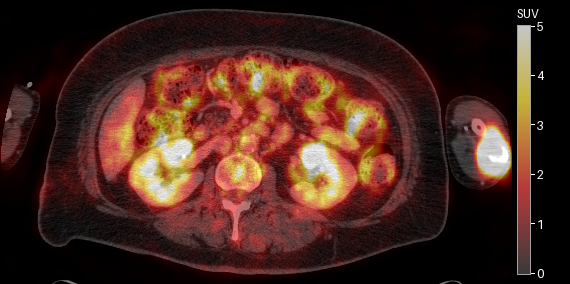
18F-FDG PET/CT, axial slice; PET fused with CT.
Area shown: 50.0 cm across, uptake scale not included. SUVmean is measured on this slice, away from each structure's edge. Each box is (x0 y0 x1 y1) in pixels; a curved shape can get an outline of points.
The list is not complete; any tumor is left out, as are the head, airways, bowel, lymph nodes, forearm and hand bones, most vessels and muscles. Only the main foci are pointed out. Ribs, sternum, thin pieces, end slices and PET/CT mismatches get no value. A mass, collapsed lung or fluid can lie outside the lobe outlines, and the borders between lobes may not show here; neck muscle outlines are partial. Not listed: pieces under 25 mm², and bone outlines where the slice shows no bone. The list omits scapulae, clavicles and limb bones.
The slice passes through the abdomen.
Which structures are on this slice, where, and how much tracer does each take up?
Structures:
- Left kidney: (289 144 356 208); above SUV 5, the top of the scale
- Right kidney: (129 140 203 206); SUVmean 4.1
- Liver: (98 79 145 180); SUVmean 2.0
- Pancreas: (211 116 234 131)
- Aorta: (240 135 257 151); SUVmean 2.4
- Inferior vena cava: (211 135 231 151); SUVmean 1.9
- Left deep back muscles: (241 209 313 251); SUVmean 0.8
- Right deep back muscles: (160 209 230 243); SUVmean 0.8
- Left psoas: (263 166 277 199); SUVmean 1.0
- Right psoas: (203 169 213 197)
- Vertebra: (215 153 260 191) and outline 223,200 230,201 235,206 239,206 241,203 250,203 248,208 241,209 237,216 237,239 232,239 234,213 230,208 226,208 223,205; SUVmean 2.8
On PET there is increased uptake at (302 142 339 196), in or next to the left kidney (peak above SUV 5, the top of the scale). Increased uptake in or close to the right kidney lies at (138 156 174 200), (154 130 191 168) and (176 173 186 179); brightest of these: peak above SUV 5, the top of the scale.
There is a focus of increased uptake at the level of the abdomen, 25 cm left of the midline (peak above SUV 5, the top of the scale), at (477 128 510 176).
There is increased uptake outside the named organs at (347 110 365 136), (251 69 262 91), (185 99 191 105) and (172 113 178 120) (highest among them: peak above SUV 5, the top of the scale).